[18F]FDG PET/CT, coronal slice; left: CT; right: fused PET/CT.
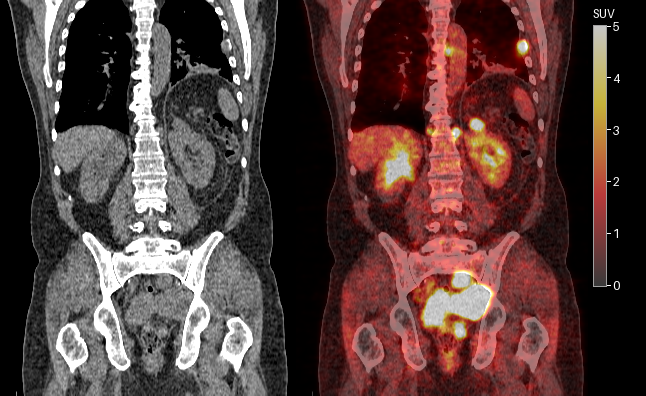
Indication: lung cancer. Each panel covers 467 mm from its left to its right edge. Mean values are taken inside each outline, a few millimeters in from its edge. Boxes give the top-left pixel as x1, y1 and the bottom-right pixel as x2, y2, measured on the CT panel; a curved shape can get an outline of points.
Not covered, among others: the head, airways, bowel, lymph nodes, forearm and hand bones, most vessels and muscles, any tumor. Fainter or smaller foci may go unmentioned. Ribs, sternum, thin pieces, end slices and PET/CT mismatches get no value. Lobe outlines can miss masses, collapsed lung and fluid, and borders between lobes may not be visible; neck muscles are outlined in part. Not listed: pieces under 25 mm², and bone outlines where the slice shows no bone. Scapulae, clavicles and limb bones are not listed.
The plane lies in the back part of the trunk.
[{"structure": "left adrenal gland", "location": "x1=170 y1=113 x2=176 y2=119"}, {"structure": "left kidney", "location": "x1=168 y1=120 x2=214 y2=187", "uptake": "SUVmean 2.8, above the liver"}, {"structure": "right kidney", "location": "x1=80 y1=139 x2=125 y2=202", "uptake": "SUVmean 3.8, well above the liver"}, {"structure": "liver", "location": "x1=56 y1=126 x2=116 y2=172", "uptake": "SUVmean 1.9"}, {"structure": "left lower lobe", "location": "x1=169 y1=30 x2=231 y2=83", "uptake": "SUVmean 0.9, below the liver"}, {"structure": "right lower lobe", "location": "x1=56 y1=39 x2=130 y2=130", "uptake": "SUVmean 0.5, well below the liver"}, {"structure": "left upper lobe", "location": "x1=159 y1=0 x2=222 y2=42 and x1=213 y1=64 x2=218 y2=68 and x1=223 y1=58 x2=226 y2=63", "uptake": "SUVmean 0.4, well below the liver"}, {"structure": "right upper lobe", "location": "x1=68 y1=0 x2=130 y2=46", "uptake": "SUVmean 0.5, well below the liver"}, {"structure": "spleen", "location": "x1=217 y1=88 x2=238 y2=119", "uptake": "SUVmean 1.5, below the liver"}, {"structure": "aorta", "location": "x1=150 y1=24 x2=170 y2=97", "uptake": "SUVmean 1.8, similar to the liver"}, {"structure": "portal and splenic vein", "location": "x1=192 y1=109 x2=203 y2=113"}, {"structure": "right gluteus maximus", "location": "x1=48 y1=297 x2=55 y2=312", "uptake": "SUVmean 1.5"}, {"structure": "left gluteus medius", "location": "x1=209 y1=238 x2=259 y2=316", "uptake": "SUVmean 1.0"}, {"structure": "right gluteus medius", "location": "x1=49 y1=240 x2=93 y2=326", "uptake": "SUVmean 0.9"}, {"structure": "left gluteus minimus", "location": "x1=211 y1=302 x2=222 y2=312"}, {"structure": "right gluteus minimus", "location": "x1=79 y1=308 x2=93 y2=322"}, {"structure": "left psoas", "location": "x1=166 y1=163 x2=195 y2=226", "uptake": "SUVmean 1.1"}, {"structure": "left iliopsoas", "location": "x1=196 y1=240 x2=202 y2=245"}, {"structure": "right psoas", "location": "x1=109 y1=167 x2=130 y2=232", "uptake": "SUVmean 1.1"}, {"structure": "left hip bone", "location": "outline 214,231 220,231 222,235 206,261 202,290 199,295 208,310 209,316 206,326 199,334 197,356 191,365 185,369 180,369 177,365 177,358 182,346 184,321 194,297 193,291 184,282 188,277 193,251 197,250", "uptake": "SUVmean 1.0"}, {"structure": "right hip bone", "location": "outline 86,231 94,236 94,239 99,242 104,250 110,253 111,269 119,286 109,295 109,299 117,319 125,357 129,360 129,365 125,369 118,369 112,365 105,346 106,340 100,330 93,324 93,313 100,305 103,297 97,263 82,239 82,235", "uptake": "SUVmean 0.9"}, {"structure": "sacrum", "location": "x1=112 y1=250 x2=190 y2=284", "uptake": "SUVmean 1.4"}, {"structure": "vertebrae (parts of 16 levels)", "location": "x1=132 y1=0 x2=154 y2=8 and x1=135 y1=8 x2=153 y2=20 and x1=136 y1=23 x2=151 y2=35 and x1=136 y1=36 x2=150 y2=46 and x1=137 y1=47 x2=148 y2=61 and x1=135 y1=62 x2=149 y2=72 and x1=132 y1=75 x2=149 y2=87 and x1=133 y1=88 x2=150 y2=104 and x1=132 y1=105 x2=153 y2=119 and x1=136 y1=120 x2=157 y2=136 and x1=133 y1=137 x2=161 y2=155 and x1=131 y1=156 x2=165 y2=175 and x1=132 y1=178 x2=166 y2=196 and x1=135 y1=199 x2=164 y2=211 and x1=130 y1=221 x2=141 y2=230 and x1=158 y1=221 x2=171 y2=230 and x1=126 y1=238 x2=180 y2=254", "uptake": "SUVmean 1.8"}, {"structure": "right ribs", "location": "x1=75 y1=2 x2=83 y2=8 and x1=68 y1=13 x2=73 y2=22 and x1=62 y1=28 x2=67 y2=38 and x1=59 y1=45 x2=64 y2=55 and x1=58 y1=62 x2=64 y2=70 and x1=56 y1=81 x2=61 y2=91 and x1=54 y1=101 x2=58 y2=112 and x1=51 y1=129 x2=55 y2=140 and x1=54 y1=165 x2=58 y2=174"}, {"structure": "left ribs", "location": "x1=206 y1=0 x2=212 y2=1 and x1=215 y1=8 x2=221 y2=14 and x1=221 y1=21 x2=226 y2=29 and x1=227 y1=39 x2=231 y2=48 and x1=229 y1=56 x2=235 y2=67 and x1=233 y1=75 x2=238 y2=83 and x1=237 y1=92 x2=240 y2=102 and x1=243 y1=118 x2=246 y2=128 and x1=241 y1=158 x2=245 y2=166"}]
On PET there is increased uptake at x1=174 y1=118 x2=187 y2=130, x1=187 y1=154 x2=199 y2=166 and x1=200 y1=148 x2=207 y2=155, in or next to the left kidney (brightest of these: peak above SUV 5, the top of the scale). Increased uptake in or close to the right kidney lies at x1=89 y1=150 x2=114 y2=183; peak above SUV 5, the top of the scale.
Focal uptake in the chest, left of the midline, next to the left lower lobe and the left upper lobe, at x1=220 y1=41 x2=232 y2=55: peak above SUV 5, the top of the scale. Focal uptake in the lower chest or upper abdomen, left of the midline, next to the spine, at x1=156 y1=128 x2=163 y2=138: peak above SUV 5, the top of the scale. A focus of increased uptake lies in the chest, near the midline, next to the aorta and the spine, at x1=148 y1=45 x2=154 y2=55; peak above SUV 5, the top of the scale. At the edge of a vertebra, degenerative change or muscle can take up FDG; infection, inflammation or a tumor can look the same.
Further areas of uptake in the abdomen or pelvis: x1=127 y1=270 x2=195 y2=326 and x1=158 y1=323 x2=168 y2=337; highest among them: peak above SUV 5, the top of the scale.